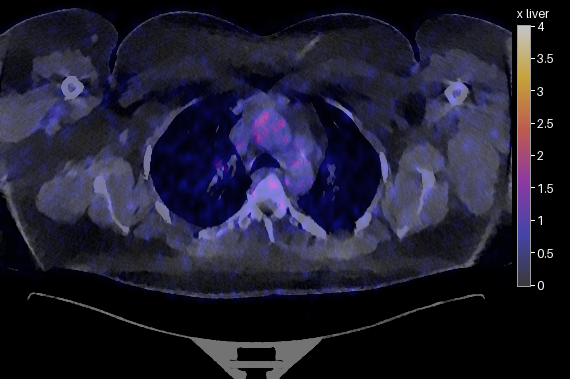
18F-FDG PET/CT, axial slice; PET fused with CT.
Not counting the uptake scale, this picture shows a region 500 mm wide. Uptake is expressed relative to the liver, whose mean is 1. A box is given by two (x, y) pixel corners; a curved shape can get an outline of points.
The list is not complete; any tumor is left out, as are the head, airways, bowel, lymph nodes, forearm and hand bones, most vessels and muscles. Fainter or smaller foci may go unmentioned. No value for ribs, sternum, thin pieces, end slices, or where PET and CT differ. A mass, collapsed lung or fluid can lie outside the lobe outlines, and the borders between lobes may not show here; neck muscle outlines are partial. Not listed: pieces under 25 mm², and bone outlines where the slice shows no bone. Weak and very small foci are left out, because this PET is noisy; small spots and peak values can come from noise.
Chest.
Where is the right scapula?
Outline (96, 177) (103, 178) (106, 194) (111, 203) (112, 214) (128, 229) (126, 231) (116, 225) (110, 215) (107, 201) (93, 188) (93, 181).
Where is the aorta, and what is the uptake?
At (256, 114)-(291, 146) and (285, 164)-(312, 194); about 0.9 x liver.
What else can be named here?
Left paraspinal muscles: (274, 222)-(307, 246); about 0.2 x liver
Left humerus: (447, 80)-(467, 105); about 0.6 x liver
Right ribs: (143, 144)-(151, 177) and (155, 201)-(168, 221) and outline (246, 203) (253, 203) (249, 213) (230, 229) (213, 240) (198, 238) (197, 233) (200, 230) (217, 227)
Left ribs: (326, 99)-(351, 117) and (380, 151)-(387, 181) and outline (289, 200) (292, 207) (302, 216) (325, 230) (327, 237) (321, 237) (319, 234) (312, 234) (308, 231) (287, 209) (286, 203) and (355, 212)-(371, 232)
Upper lobe of the left lung: (298, 98)-(381, 228); about 0.3 x liver
Right paraspinal muscles: (231, 222)-(265, 249); about 0.3 x liver
Right humerus: (61, 75)-(82, 97); about 0.4 x liver
Vertebrae (parts of two levels): (253, 175)-(284, 202) and (275, 206)-(284, 215) and (238, 207)-(261, 229) and (287, 216)-(298, 226) and (267, 223)-(274, 242)
Pulmonary artery: (292, 128)-(313, 158)
Upper lobe of the right lung: (150, 97)-(251, 219); about 0.3 x liver
Lower lobe of the right lung: (186, 212)-(234, 226)
Left scapula: outline (422, 170) (432, 172) (435, 183) (424, 198) (417, 222) (403, 235) (399, 235) (398, 230) (411, 223) (421, 205) (424, 186)